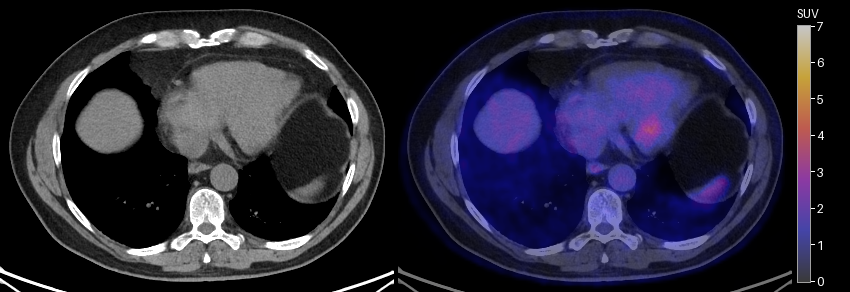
FDG PET/CT, axial slice; left: CT; right: fused PET/CT.
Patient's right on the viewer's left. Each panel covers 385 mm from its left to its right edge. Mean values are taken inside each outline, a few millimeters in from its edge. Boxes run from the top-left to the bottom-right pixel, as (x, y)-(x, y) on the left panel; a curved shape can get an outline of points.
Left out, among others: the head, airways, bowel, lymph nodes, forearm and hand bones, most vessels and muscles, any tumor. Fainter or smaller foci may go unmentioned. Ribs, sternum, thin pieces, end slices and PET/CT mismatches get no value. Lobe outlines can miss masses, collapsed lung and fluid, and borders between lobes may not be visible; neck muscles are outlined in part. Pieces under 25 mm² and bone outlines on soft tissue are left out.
Lower chest and upper abdomen.
On this slice:
Liver: (77, 91)-(139, 151); SUVmean about 1.7
Left lower lobe: (230, 158)-(336, 239); SUVmean about 0.8
Right lower lobe: (60, 123)-(189, 247); SUVmean about 0.9
Right middle lobe: outline (125, 52) (129, 52) (127, 68) (130, 73) (149, 88) (156, 101) (155, 124) (146, 122) (132, 94) (122, 88) (105, 87) (89, 97) (76, 114) (73, 125) (65, 127) (69, 100) (79, 84) (103, 64); SUVmean about 0.8
Left upper lobe: (328, 88)-(350, 120)
Spleen: (297, 180)-(321, 194)
Myocardium: (222, 77)-(301, 153); SUVmean about 1.4
Right atrium: (159, 88)-(214, 148); SUVmean about 1.6
Left ventricle: (238, 116)-(261, 139)
Right ventricle: (190, 61)-(283, 121); SUVmean about 1.2
Aorta: (210, 163)-(238, 190); SUVmean about 1.6
Inferior vena cava: (174, 141)-(205, 157)
Left deep back muscles: (211, 243)-(263, 265); SUVmean about 0.5
Right deep back muscles: (160, 243)-(201, 266); SUVmean about 0.5
Sternum: (194, 37)-(218, 47)
Vertebrae (parts of two levels): (174, 189)-(239, 250) and (204, 255)-(209, 262); SUVmean about 1.2
Right ribs: (66, 70)-(85, 99) and (53, 137)-(60, 167) and (68, 202)-(92, 231) and (127, 242)-(167, 255)
Left ribs: (307, 51)-(327, 70) and (348, 100)-(357, 125) and (342, 166)-(353, 195) and (264, 235)-(310, 249)